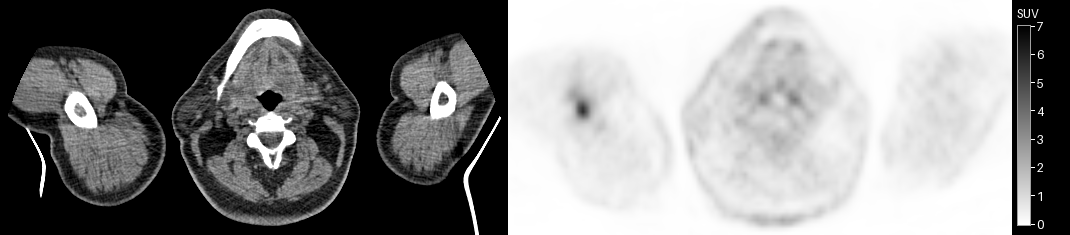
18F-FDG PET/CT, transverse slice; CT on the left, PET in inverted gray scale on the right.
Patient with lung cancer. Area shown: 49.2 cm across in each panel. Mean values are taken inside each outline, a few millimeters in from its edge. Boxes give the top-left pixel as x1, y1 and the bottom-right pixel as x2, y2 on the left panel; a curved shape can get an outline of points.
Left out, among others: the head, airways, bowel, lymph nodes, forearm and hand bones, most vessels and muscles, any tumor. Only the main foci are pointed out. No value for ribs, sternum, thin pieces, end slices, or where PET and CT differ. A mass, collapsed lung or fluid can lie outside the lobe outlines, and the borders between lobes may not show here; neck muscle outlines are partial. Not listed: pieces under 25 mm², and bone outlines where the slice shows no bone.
Level of the upper cervical spine.
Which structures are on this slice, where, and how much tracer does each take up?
[{"structure": "left humerus", "location": "x1=430 y1=81 x2=455 y2=119", "uptake": "mean SUV 0.9"}, {"structure": "right humerus", "location": "x1=65 y1=91 x2=97 y2=128", "uptake": "mean SUV 1.3 away from the focus"}, {"structure": "cervical vertebrae (parts of two levels)", "location": "x1=249 y1=112 x2=291 y2=130 and x1=284 y1=131 x2=294 y2=141 and x1=247 y1=134 x2=257 y2=145 and outline 284,137 289,137 292,142 281,151 277,167 270,167 264,161 261,151 252,143 258,140 267,149 274,149 281,144"}]
A focus of increased uptake lies in the right humerus, at x1=70 y1=103 x2=78 y2=115; SUV up to 5.7 here.